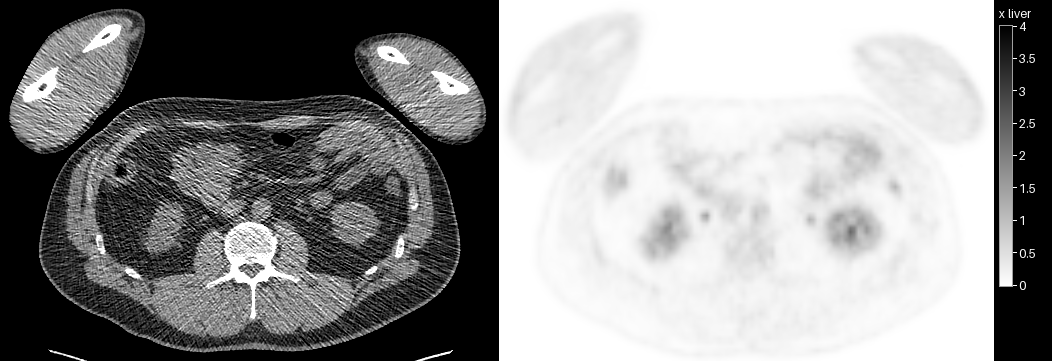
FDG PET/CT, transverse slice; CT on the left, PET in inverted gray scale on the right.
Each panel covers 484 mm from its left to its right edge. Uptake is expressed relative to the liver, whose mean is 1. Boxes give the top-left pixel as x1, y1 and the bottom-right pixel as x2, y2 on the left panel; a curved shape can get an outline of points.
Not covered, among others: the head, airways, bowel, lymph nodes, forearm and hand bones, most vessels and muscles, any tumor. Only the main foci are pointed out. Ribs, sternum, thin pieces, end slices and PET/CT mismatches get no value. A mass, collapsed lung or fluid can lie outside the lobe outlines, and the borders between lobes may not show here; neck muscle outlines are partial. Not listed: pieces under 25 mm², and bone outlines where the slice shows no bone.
Abdomen.
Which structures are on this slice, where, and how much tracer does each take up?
[{"structure": "left kidney", "location": "x1=331 y1=202 x2=381 y2=247", "uptake": "about 1.2 x liver"}, {"structure": "right kidney", "location": "x1=144 y1=204 x2=184 y2=253", "uptake": "about 1.2 x liver"}, {"structure": "aorta", "location": "x1=251 y1=199 x2=270 y2=219", "uptake": "about 0.7 x liver"}, {"structure": "IVC", "location": "x1=221 y1=200 x2=243 y2=216", "uptake": "about 0.7 x liver"}, {"structure": "left paraspinal muscles", "location": "x1=258 y1=282 x2=346 y2=330", "uptake": "about 0.2 x liver"}, {"structure": "right paraspinal muscles", "location": "x1=156 y1=288 x2=248 y2=333", "uptake": "about 0.2 x liver"}, {"structure": "left psoas muscle", "location": "x1=276 y1=223 x2=305 y2=268", "uptake": "about 0.1 x liver"}, {"structure": "right psoas muscle", "location": "x1=195 y1=232 x2=223 y2=276", "uptake": "about 0.1 x liver"}, {"structure": "vertebra", "location": "outline 247,221 265,226 277,240 268,267 295,278 293,281 289,277 270,274 266,281 256,282 254,317 250,317 252,288 248,282 238,282 232,276 207,287 232,270 232,263 224,251 224,237 235,226", "uptake": "about 0.5 x liver"}, {"structure": "right ribs", "location": "x1=96 y1=234 x2=103 y2=253 and x1=126 y1=268 x2=138 y2=277"}, {"structure": "left ribs", "location": "x1=396 y1=235 x2=403 y2=256 and x1=367 y1=266 x2=375 y2=273"}]
Increased uptake in or close to the left kidney lies at x1=350 y1=228 x2=354 y2=235; up to 2.3 x liver.